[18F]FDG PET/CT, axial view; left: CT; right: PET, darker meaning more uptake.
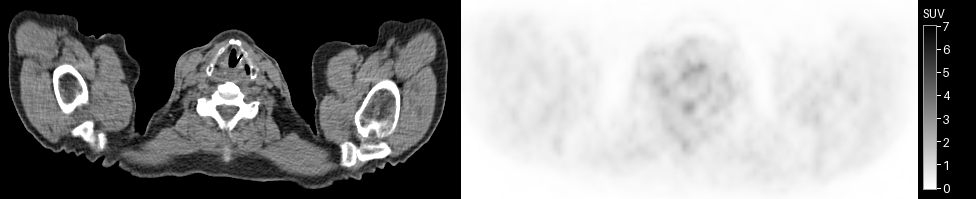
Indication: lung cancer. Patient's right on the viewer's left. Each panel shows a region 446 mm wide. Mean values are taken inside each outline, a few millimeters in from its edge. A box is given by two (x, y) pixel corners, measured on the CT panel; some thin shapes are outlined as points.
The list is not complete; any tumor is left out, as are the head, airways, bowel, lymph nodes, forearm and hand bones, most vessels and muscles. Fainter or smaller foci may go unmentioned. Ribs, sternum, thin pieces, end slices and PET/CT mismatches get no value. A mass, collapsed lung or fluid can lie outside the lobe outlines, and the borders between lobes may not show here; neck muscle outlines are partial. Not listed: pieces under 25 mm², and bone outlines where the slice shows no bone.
Level of the middle cervical spine.
Outlined structures:
- Left deep back muscles (part): (233, 123)-(258, 150); SUVmean 0.9
- Right deep back muscles (part): (188, 123)-(217, 147); SUVmean 0.9
- Left clavicle: (341, 143)-(356, 166); SUVmean 0.5
- Right clavicle: (98, 134)-(105, 147)
- Left humerus: (355, 80)-(399, 139); SUVmean 0.6
- Right humerus: (53, 64)-(88, 114); SUVmean 0.6
- Left scapula: (356, 137)-(390, 160); SUVmean 0.6
- Right scapula: (72, 122)-(94, 142)
- Cervical vertebrae (parts of two levels): (218, 83)-(238, 93) and (198, 92)-(258, 130); SUVmean 1.2